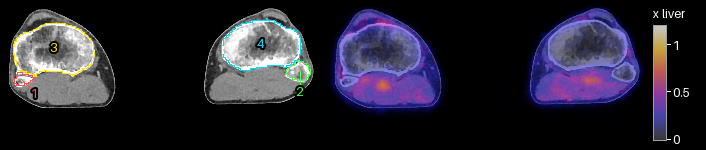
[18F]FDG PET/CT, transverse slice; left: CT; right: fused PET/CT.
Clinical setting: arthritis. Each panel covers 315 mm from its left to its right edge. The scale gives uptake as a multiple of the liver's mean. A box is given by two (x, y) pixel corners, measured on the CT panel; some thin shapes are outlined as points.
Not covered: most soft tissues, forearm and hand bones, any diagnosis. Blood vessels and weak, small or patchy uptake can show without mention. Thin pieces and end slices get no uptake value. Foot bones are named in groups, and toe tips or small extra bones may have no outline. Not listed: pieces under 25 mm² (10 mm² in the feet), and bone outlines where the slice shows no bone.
At or near the knees.
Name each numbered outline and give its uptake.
1: right fibula
2: left fibula, mean uptake 0.1 times the liver's
3: right tibia, mean uptake 0.1 times the liver's
4: left tibia, mean uptake 0.1 times the liver's